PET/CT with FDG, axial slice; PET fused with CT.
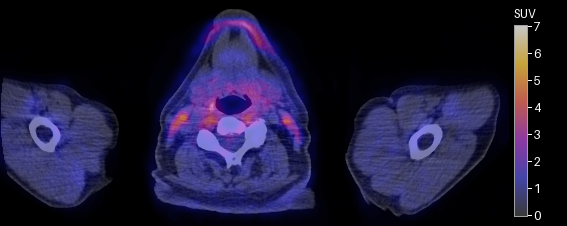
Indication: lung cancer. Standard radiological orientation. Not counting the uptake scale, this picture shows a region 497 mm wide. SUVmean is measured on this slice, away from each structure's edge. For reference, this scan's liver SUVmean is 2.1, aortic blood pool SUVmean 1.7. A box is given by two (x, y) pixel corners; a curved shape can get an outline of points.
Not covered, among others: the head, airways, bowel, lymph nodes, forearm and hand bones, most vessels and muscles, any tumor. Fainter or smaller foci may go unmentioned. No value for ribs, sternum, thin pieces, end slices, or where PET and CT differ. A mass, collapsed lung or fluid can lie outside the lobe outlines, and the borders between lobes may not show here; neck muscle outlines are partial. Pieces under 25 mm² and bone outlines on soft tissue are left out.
The slice passes through the middle of the neck.
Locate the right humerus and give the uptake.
At (29, 116)-(59, 151); SUVmean about 0.9.
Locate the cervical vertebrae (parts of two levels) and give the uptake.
Outline (224, 117) (234, 117) (246, 128) (255, 120) (262, 119) (264, 131) (259, 146) (249, 147) (240, 156) (239, 164) (228, 167) (225, 156) (203, 147) (217, 143) (229, 153) (236, 153) (243, 146) (246, 141) (243, 130) (218, 132) (218, 122) and (197, 130)-(217, 147); SUVmean about 1.4.
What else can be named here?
Left humerus: (410, 123)-(442, 158); SUVmean about 1.0
A focus of increased uptake lies in the middle of the neck, far right of the midline, at (171, 112)-(187, 131); peak SUV 4.8 in this picture. There is a focus of increased uptake in the middle of the neck, far left of the midline (peak SUV 4.2 in this picture), at (282, 116)-(291, 126). Focal uptake in the middle of the neck, right of the midline, next to the spine, at (201, 98)-(217, 127): peak SUV 4.0 in this picture. There is a focus of increased uptake in the middle of the neck, left of the midline, next to the spine (peak SUV 3.8 in this picture), at (242, 110)-(253, 124). There is a focus of increased uptake in the middle of the neck, left of the midline, in front of the spine (peak SUV 3.5 in this picture), at (229, 22)-(263, 45).